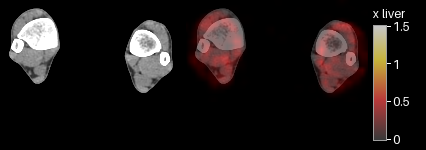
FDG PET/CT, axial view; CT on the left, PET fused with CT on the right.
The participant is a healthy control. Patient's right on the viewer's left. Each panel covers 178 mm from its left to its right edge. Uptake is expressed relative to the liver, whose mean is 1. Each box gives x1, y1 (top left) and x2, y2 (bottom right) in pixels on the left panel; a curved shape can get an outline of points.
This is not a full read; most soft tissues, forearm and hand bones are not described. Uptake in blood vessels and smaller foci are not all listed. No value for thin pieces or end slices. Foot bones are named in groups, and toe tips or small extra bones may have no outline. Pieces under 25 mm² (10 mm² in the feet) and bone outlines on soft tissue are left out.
The slice passes through the lower legs.
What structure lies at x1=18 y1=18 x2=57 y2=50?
Right tibia, mean uptake 0.1 times the liver's.
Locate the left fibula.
At x1=159 y1=51 x2=169 y2=65.
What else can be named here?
Right fibula: x1=12 y1=38 x2=23 y2=52
Left tibia: x1=129 y1=29 x2=161 y2=57; mean uptake 0.1 times the liver's